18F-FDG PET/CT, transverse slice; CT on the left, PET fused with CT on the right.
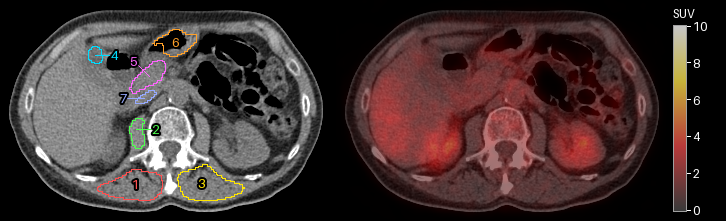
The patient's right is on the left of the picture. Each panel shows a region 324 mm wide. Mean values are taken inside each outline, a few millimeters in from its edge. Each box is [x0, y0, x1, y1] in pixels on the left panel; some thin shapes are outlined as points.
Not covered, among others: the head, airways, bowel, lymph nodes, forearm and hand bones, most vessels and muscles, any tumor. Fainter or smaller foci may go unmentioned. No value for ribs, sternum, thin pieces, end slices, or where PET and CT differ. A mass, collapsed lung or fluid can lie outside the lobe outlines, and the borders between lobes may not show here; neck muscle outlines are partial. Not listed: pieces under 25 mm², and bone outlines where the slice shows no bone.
The slice passes through the abdomen.
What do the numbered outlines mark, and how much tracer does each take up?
1: right paraspinal muscles, mean SUV 0.8
2: right psoas muscle, mean SUV 1.1
3: left paraspinal muscles, mean SUV 0.9
4: gallbladder
5: pancreas, mean SUV 1.7
6: stomach with its contents, mean SUV 0.8
7: IVC
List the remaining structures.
Left kidney: [212, 121, 268, 166]; mean SUV 2.9
Liver: [34, 44, 113, 166] and [95, 37, 136, 46]; mean SUV 2.1
Aorta: [168, 80, 188, 103]; mean SUV 2.0
Left psoas muscle: [195, 115, 208, 149]; mean SUV 1.1
Vertebrae (parts of two levels): [131, 107, 208, 166] and [175, 158, 184, 166] and [155, 160, 164, 168] and [166, 177, 174, 193]; mean SUV 2.1
Right ribs: [26, 89, 33, 109] and [35, 146, 48, 162] and [75, 175, 94, 180]
Left ribs: [289, 63, 298, 71] and [302, 94, 308, 114] and [289, 144, 299, 157] and [246, 174, 261, 179]
On PET there is increased uptake at [243, 139, 250, 145], in or next to the left kidney (SUV up to 4.5 here).